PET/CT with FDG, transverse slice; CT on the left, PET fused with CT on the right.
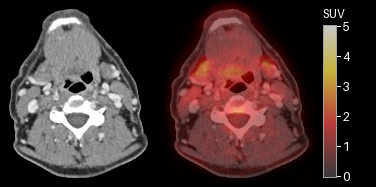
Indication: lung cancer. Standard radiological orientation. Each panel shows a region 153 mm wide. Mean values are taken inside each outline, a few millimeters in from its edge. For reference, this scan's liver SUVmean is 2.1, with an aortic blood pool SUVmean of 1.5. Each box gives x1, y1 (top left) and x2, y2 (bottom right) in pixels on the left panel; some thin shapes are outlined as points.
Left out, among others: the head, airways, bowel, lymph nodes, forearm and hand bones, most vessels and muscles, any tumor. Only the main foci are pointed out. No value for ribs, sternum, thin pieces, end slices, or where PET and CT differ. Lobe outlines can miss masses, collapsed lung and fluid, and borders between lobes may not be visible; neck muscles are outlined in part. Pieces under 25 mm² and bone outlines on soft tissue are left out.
Level of the middle cervical spine.
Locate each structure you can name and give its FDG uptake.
| Structure | Location |
|---|---|
| cervical vertebra | outline 86,101 90,102 88,107 91,110 104,108 104,120 99,124 89,124 81,136 75,135 61,121 51,120 51,111 56,110 62,113 71,127 84,127 91,116 82,110 68,112 65,105 79,108 |